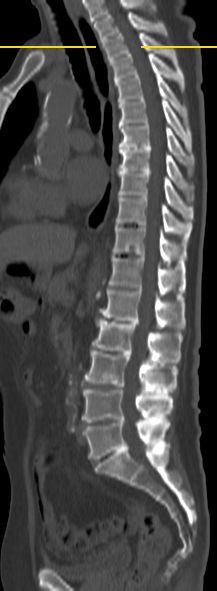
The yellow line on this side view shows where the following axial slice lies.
The slice is at T3.
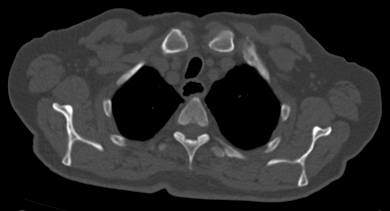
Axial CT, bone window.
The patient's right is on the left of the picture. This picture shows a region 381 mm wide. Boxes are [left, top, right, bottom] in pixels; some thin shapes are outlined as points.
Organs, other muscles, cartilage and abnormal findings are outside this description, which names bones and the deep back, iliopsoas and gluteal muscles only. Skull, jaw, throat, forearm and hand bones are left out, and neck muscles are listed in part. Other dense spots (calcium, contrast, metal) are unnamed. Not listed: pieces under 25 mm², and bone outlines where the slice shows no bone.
Anatomy:
T3 vertebra: [178, 97, 207, 126] and outline 176,131 192,141 199,136 209,138 195,150 190,161 184,145 173,135
Part of T4: [212, 147, 223, 155]
Left 1st rib: outline 247,47 254,48 255,55 261,66 266,70 269,81 262,76 257,67 248,64 245,60 244,50
Left 2nd rib: [281, 105, 289, 120]
Left 3rd rib: [264, 137, 280, 152]
Left 4th rib: [225, 146, 243, 157]
Right 1st rib: [118, 62, 143, 84]
Right 2nd rib: [104, 99, 110, 116]
Right 3rd rib: [111, 134, 126, 146]
Left clavicle: [209, 29, 234, 52]
Right clavicle: [159, 29, 187, 54]
Left scapula: outline 314,126 330,127 331,130 315,141 305,160 307,183 298,185 302,170 298,163 270,161 279,157 294,159 301,155 310,144
Right scapula: outline 55,102 72,107 76,130 98,143 101,149 77,140 71,147 70,164 62,162 66,150 65,119 53,108
Left deep back muscles: [196, 147, 224, 169]
Right deep back muscles: [155, 142, 186, 164]